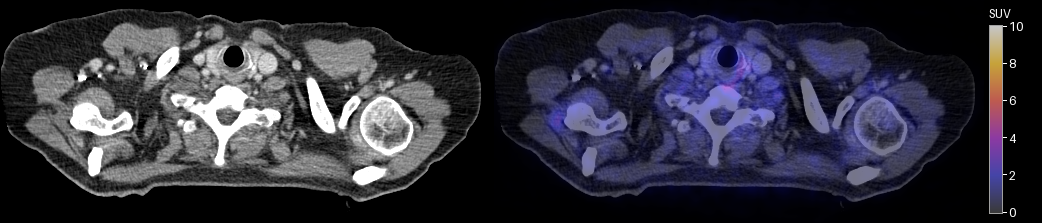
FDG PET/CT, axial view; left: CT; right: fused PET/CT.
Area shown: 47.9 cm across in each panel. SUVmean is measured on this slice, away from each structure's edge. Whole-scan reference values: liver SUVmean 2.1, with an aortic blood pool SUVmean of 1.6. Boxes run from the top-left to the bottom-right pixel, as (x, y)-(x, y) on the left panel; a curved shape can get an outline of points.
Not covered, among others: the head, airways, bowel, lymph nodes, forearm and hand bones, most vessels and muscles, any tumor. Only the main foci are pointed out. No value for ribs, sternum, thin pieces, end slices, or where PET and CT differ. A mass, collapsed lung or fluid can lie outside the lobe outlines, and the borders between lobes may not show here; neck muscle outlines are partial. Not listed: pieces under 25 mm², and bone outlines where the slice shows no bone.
Level of the thoracic inlet.
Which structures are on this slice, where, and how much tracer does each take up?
Anatomy and uptake:
Left thyroid lobe: (253, 52)-(259, 61)
Right thyroid lobe: (206, 47)-(218, 75)
Left deep back muscles: (229, 127)-(263, 160); SUVmean about 1.1
Right deep back muscles: (186, 127)-(214, 157); SUVmean about 1.0
Left clavicle: (307, 77)-(337, 133); SUVmean about 0.7
Right clavicle: (156, 47)-(178, 79); SUVmean about 0.5
Left humerus: (360, 97)-(412, 154); SUVmean about 0.8
Left scapula: outline (353, 97) (358, 103) (348, 116) (346, 125) (349, 131) (361, 135) (364, 146) (356, 144) (338, 132) (336, 124) (345, 105) and (354, 166)-(385, 184); SUVmean about 0.6
Right scapula: (71, 102)-(132, 137) and (88, 146)-(102, 175); SUVmean about 1.0
Vertebrae (parts of three levels): (215, 86)-(247, 103) and outline (214, 98) (223, 104) (214, 109) (221, 126) (231, 126) (243, 110) (249, 109) (265, 110) (271, 120) (268, 126) (246, 122) (235, 129) (223, 146) (222, 163) (215, 162) (220, 148) (217, 133) (207, 120) (186, 109) (192, 104) (208, 104) and (234, 106)-(242, 109) and (184, 121)-(194, 131); SUVmean about 1.5
Right rib: (172, 94)-(195, 105)
Left rib: (264, 109)-(279, 120)